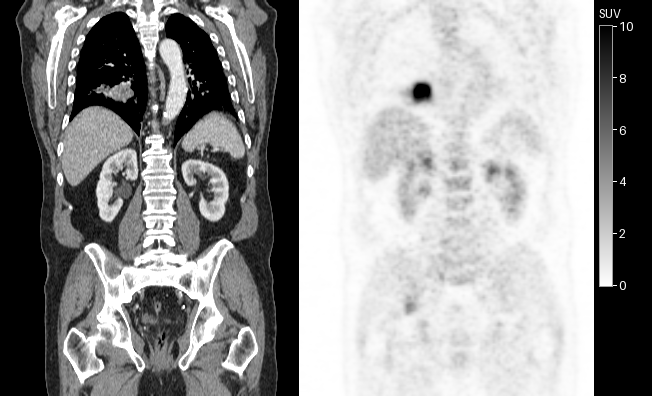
18F-FDG PET/CT, coronal reformat; CT on the left, PET in inverted gray scale on the right.
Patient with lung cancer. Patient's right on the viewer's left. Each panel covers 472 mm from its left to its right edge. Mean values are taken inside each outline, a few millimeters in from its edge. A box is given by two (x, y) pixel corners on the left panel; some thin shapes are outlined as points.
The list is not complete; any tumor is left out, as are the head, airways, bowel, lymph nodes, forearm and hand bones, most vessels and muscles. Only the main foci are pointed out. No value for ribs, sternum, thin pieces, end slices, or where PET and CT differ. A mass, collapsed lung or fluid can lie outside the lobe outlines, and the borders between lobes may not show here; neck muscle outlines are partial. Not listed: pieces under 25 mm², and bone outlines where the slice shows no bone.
The plane lies in the back part of the trunk.
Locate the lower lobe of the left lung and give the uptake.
Outline (185, 60) (191, 60) (224, 75) (228, 97) (236, 117) (232, 113) (218, 108) (211, 110) (199, 117) (173, 145) (178, 116) (183, 112) (182, 109) (186, 104) (186, 99) (192, 98) (190, 92) (193, 88) (197, 88) (197, 94) (202, 92) (201, 84) (205, 82) (204, 78) (198, 78) (197, 82) (193, 82) (194, 75) (191, 72) (191, 64); mean SUV 0.6.
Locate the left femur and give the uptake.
At (222, 327)-(257, 374) and (213, 327)-(217, 333); mean SUV 0.6.
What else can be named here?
Right gluteus minimus: outline (96, 282) (99, 283) (103, 293) (102, 307) (90, 324) (75, 327) (82, 319) (86, 318) (91, 309); mean SUV 1.0
Sacrum: (121, 261)-(196, 297); mean SUV 1.6
Left psoas muscle: (176, 182)-(197, 249); mean SUV 1.0
Upper lobe of the right lung: (77, 13)-(141, 78); mean SUV 0.5
Left gluteus medius: (222, 250)-(259, 324); mean SUV 0.9
Aorta: (159, 39)-(186, 121); mean SUV 1.4
Left kidney: (181, 160)-(227, 220); mean SUV 2.9
Vertebrae (parts of 14 levels): (126, 0)-(141, 7) and (153, 0)-(172, 8) and (136, 8)-(158, 25) and (139, 26)-(158, 40) and (142, 39)-(156, 53) and (145, 53)-(154, 61) and (153, 105)-(157, 108) and (150, 135)-(155, 138) and (142, 139)-(165, 155) and (142, 156)-(172, 174) and (143, 176)-(175, 192) and (143, 197)-(175, 213) and (144, 216)-(174, 232) and (143, 235)-(174, 247) and (151, 248)-(167, 252) and (134, 253)-(184, 267); mean SUV 2.5
Right femur: (64, 323)-(114, 382); mean SUV 0.7
Left scapula: outline (220, 4) (229, 9) (235, 35) (243, 45) (248, 58) (253, 94) (251, 102) (247, 97) (246, 83) (230, 30) (225, 23) (220, 22) (205, 10) (206, 6) (216, 8); mean SUV 0.9
Right iliac bone, acetabulum and ischium: outline (91, 242) (97, 244) (104, 255) (103, 266) (107, 275) (110, 278) (116, 278) (121, 274) (123, 292) (127, 301) (122, 301) (119, 305) (130, 330) (132, 350) (144, 362) (142, 371) (138, 371) (133, 358) (129, 356) (126, 348) (117, 346) (112, 342) (114, 339) (112, 330) (103, 326) (98, 320) (97, 315) (104, 305) (105, 291) (96, 268) (84, 250) (84, 246); mean SUV 1.4 outside the focus
Right scapula: outline (66, 4) (73, 8) (85, 8) (85, 12) (80, 18) (69, 23) (63, 32) (55, 71) (55, 104) (51, 108) (48, 104) (46, 66) (51, 41) (57, 31) (56, 11); mean SUV 1.0
Liver: (62, 107)-(132, 185); mean SUV 2.1
Spleen: (181, 113)-(244, 159); mean SUV 1.5
Right psoas muscle: (119, 186)-(141, 254); mean SUV 0.9
Left ribs: (164, 8)-(176, 14) and (190, 15)-(203, 25) and (159, 23)-(163, 29) and (211, 34)-(217, 42) and (217, 47)-(224, 55) and (222, 62)-(228, 70) and (228, 75)-(234, 85) and (231, 92)-(238, 102) and (238, 111)-(243, 123) and (245, 135)-(249, 147) and (248, 165)-(252, 175)
Right kidney: (96, 148)-(137, 220); mean SUV 2.9
Lower lobe of the right lung: outline (142, 58) (144, 68) (141, 69) (141, 72) (145, 78) (143, 76) (134, 78) (134, 73) (130, 72) (131, 76) (127, 78) (122, 74) (121, 78) (116, 78) (110, 83) (100, 82) (99, 85) (89, 89) (86, 95) (89, 96) (92, 92) (98, 94) (105, 106) (103, 104) (88, 104) (70, 119) (70, 114) (73, 110) (76, 79) (99, 75) (111, 69) (125, 68) (126, 66) (130, 68) (131, 64) (141, 62) and outline (145, 98) (146, 102) (142, 105) (144, 110) (138, 122) (138, 134) (121, 115) (109, 108) (127, 107) (128, 105) (137, 107) (140, 104) (138, 99) and (134, 81)-(144, 95); mean SUV 0.5
Left gluteus minimus: outline (216, 285) (218, 287) (219, 297) (234, 321) (233, 324) (229, 324) (224, 315) (219, 311) (214, 296); mean SUV 1.0
Left iliac bone, acetabulum and ischium: outline (222, 238) (226, 238) (232, 244) (232, 247) (224, 253) (212, 282) (212, 301) (219, 314) (222, 315) (222, 320) (214, 328) (212, 339) (203, 342) (198, 347) (191, 361) (182, 371) (178, 365) (178, 360) (189, 348) (192, 323) (199, 305) (199, 300) (196, 297) (191, 297) (194, 292) (197, 261) (203, 259) (208, 254) (208, 251) (212, 250) (213, 246); mean SUV 1.2
Right gluteus medius: (59, 253)-(91, 335); mean SUV 0.9
Right iliopsoas muscle: (107, 251)-(116, 273)
Portal or splenic vein: (213, 146)-(218, 151)
Right ribs: (112, 0)-(124, 5) and (127, 9)-(135, 16) and (87, 19)-(97, 27) and (77, 36)-(83, 44) and (71, 49)-(78, 57) and (68, 62)-(74, 70) and (68, 77)-(74, 85) and (67, 92)-(72, 104) and (62, 114)-(67, 128) and (57, 143)-(62, 155) and (57, 173)-(61, 185)
Left iliopsoas muscle: (201, 253)-(204, 256)
Upper lobe of the left lung: (166, 13)-(222, 72); mean SUV 0.5
Increased uptake in or close to the left kidney lies at (189, 165)-(199, 177), (207, 169)-(213, 175) and (215, 195)-(218, 198); highest among them: SUV up to 6.2 here. Increased uptake in or close to the right kidney lies at (110, 163)-(113, 170), (121, 188)-(124, 190) and (123, 158)-(132, 168); highest among them: SUV up to 6.1 here.
Focal uptake in the right lung field, in or next to the lower lobe of the right lung, at (105, 81)-(133, 104): peak above the display maximum of SUV 10. Focal uptake in the right pelvic bone, at (107, 304)-(113, 311): SUV up to 4.6 here.